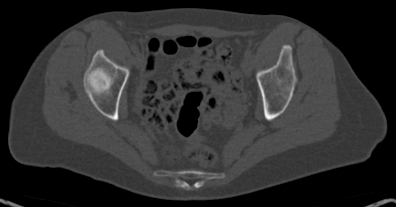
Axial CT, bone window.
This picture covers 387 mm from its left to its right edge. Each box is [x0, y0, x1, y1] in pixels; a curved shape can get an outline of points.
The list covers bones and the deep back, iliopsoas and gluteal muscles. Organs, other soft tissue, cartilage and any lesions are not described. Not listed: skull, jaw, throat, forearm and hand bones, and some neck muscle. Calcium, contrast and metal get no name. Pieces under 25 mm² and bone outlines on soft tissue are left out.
Pelvic level.
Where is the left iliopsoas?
At [252, 28, 293, 66].
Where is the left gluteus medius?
At [285, 43, 333, 122].
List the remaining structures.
Left gluteus maximus: outline 334,99 337,118 327,135 281,150 251,169 235,173 238,160 255,143 275,131 311,119
Right iliopsoas: [92, 26, 131, 64]
Right gluteus maximus: outline 47,99 61,110 99,123 127,142 150,167 151,176 143,175 113,153 60,135 44,115
Left gluteus minimus: outline 300,45 305,45 310,82 299,104 290,113 286,113 300,78
Right ilium and acetabulum: [83, 50, 128, 119]
Sacrum: [154, 170, 223, 187]
Right gluteus minimus: [69, 51, 91, 106]
Right gluteus medius: [46, 50, 74, 110]
Left ilium and acetabulum: [257, 45, 296, 119]